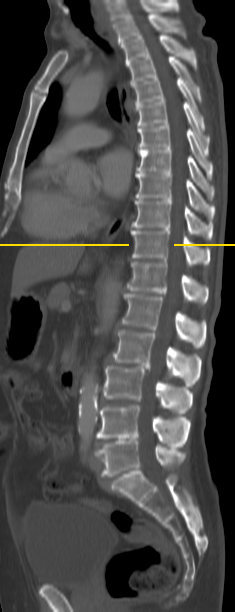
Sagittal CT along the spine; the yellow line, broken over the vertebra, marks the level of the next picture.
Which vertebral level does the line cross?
The slice is at T11.
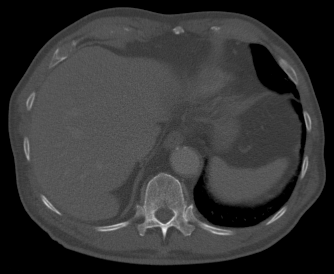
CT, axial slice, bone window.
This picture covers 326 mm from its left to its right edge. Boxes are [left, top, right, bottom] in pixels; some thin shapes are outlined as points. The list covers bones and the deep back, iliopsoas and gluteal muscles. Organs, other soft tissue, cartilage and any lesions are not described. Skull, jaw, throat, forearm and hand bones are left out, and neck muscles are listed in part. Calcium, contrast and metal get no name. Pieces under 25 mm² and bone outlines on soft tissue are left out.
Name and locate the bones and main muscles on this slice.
T11 vertebra: [138, 173, 194, 236]. The left 7th rib is at [280, 60, 297, 85]. Left 8th rib: [304, 112, 311, 131]. Left 9th rib: [301, 156, 308, 179]. The left 10th rib is at [266, 207, 285, 225]. Left 11th rib at outline 189,205 192,205 192,212 197,220 209,226 231,232 229,234 216,234 190,221 186,212. Right 7th rib: [49, 49, 61, 66]. Right 8th rib: [26, 93, 34, 109]. Right 9th rib: [24, 138, 29, 160]. Right 10th rib at [41, 195, 60, 214]. The right 11th rib is at [98, 221, 130, 231] and [134, 206, 142, 218]. Left deep back muscles: [169, 232, 231, 251]. Right deep back muscles at [99, 229, 160, 249].